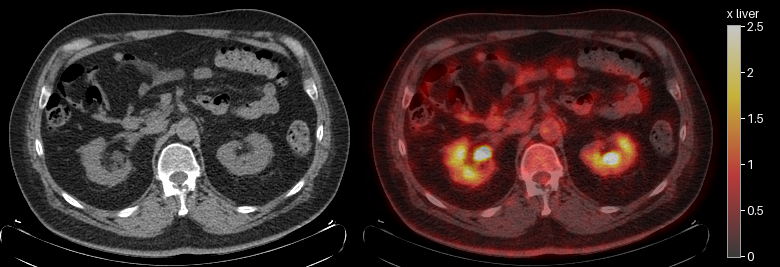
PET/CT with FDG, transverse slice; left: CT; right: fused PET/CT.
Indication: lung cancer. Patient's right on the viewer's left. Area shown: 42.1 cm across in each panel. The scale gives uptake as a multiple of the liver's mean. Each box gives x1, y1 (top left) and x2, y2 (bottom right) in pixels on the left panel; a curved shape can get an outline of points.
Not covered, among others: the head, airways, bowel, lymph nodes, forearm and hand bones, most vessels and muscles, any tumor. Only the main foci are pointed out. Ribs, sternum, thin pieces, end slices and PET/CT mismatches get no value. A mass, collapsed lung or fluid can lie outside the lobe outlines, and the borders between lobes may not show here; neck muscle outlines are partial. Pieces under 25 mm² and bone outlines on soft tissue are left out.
Abdomen.
| Structure | Location | Uptake |
|---|---|---|
| left kidney | x1=217 y1=132 x2=272 y2=175 | mean uptake 1.6 times the liver's |
| right kidney | x1=81 y1=137 x2=131 y2=185 | mean uptake 1.5 times the liver's |
| pancreas | x1=141 y1=104 x2=169 y2=125 | mean uptake 0.6 times the liver's |
| aorta | x1=176 y1=118 x2=197 y2=140 | mean uptake 0.8 times the liver's |
| inferior vena cava | x1=144 y1=122 x2=165 y2=132 | - |
| left deep back muscles | x1=188 y1=195 x2=240 y2=231 | mean uptake 0.3 times the liver's |
| right deep back muscles | x1=120 y1=197 x2=175 y2=234 | mean uptake 0.3 times the liver's |
| vertebrae (parts of two levels) | x1=158 y1=144 x2=198 y2=194 and x1=167 y1=187 x2=186 y2=214 | mean uptake 0.9 times the liver's |
| right ribs | x1=39 y1=88 x2=49 y2=107 and x1=36 y1=140 x2=41 y2=155 and x1=65 y1=195 x2=81 y2=208 and x1=118 y1=207 x2=136 y2=216 | - |
| left ribs | x1=307 y1=86 x2=317 y2=98 and x1=317 y1=125 x2=322 y2=140 and x1=287 y1=181 x2=303 y2=195 and x1=237 y1=207 x2=256 y2=212 | - |
On PET there is increased uptake at x1=240 y1=152 x2=255 y2=164 and x1=259 y1=143 x2=263 y2=148, in or next to the left kidney (brightest of these: peak above 2.5 times the liver's mean, the top of the scale). Increased uptake in or close to the right kidney lies at x1=93 y1=149 x2=100 y2=158, x1=103 y1=169 x2=109 y2=175 and x1=111 y1=147 x2=127 y2=160; brightest of these: peak above 2.5 times the liver's mean, the top of the scale.